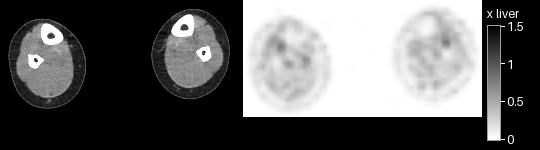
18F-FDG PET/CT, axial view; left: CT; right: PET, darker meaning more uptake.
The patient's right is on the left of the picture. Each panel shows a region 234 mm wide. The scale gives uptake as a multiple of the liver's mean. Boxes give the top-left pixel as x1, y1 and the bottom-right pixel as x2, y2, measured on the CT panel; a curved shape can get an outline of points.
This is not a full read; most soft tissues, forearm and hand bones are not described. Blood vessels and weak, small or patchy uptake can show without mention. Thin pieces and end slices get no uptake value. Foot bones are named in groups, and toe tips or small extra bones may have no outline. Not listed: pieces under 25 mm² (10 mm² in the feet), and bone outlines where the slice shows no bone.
Lower legs.
On this slice:
- Left fibula: x1=197 y1=46 x2=211 y2=61
- Right fibula: x1=28 y1=54 x2=42 y2=68
- Left tibia: x1=172 y1=14 x2=194 y2=37; mean uptake 0.1 times the liver's
- Right tibia: x1=40 y1=23 x2=62 y2=45; mean uptake 0.1 times the liver's